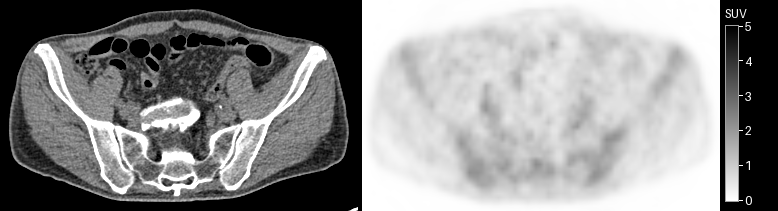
[18F]FDG PET/CT, axial slice; left: CT; right: PET, darker meaning more uptake.
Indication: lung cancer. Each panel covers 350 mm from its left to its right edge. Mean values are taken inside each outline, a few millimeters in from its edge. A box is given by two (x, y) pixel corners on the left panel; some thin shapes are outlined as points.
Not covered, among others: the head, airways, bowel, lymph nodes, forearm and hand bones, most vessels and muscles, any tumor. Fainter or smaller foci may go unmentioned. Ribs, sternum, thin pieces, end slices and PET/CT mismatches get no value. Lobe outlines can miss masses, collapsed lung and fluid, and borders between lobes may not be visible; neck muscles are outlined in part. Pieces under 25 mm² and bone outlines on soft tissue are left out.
Pelvic level.
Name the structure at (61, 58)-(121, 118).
Right iliopsoas muscle, mean SUV 0.8.
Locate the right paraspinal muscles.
At (143, 185)-(151, 189).
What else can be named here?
Sacrum: (116, 127)-(237, 195) and (152, 112)-(197, 129); mean SUV 1.4
Left iliac vein: (217, 107)-(236, 121)
Right iliac bone: outline (40, 44) (50, 45) (56, 54) (67, 89) (76, 103) (98, 121) (113, 125) (122, 166) (131, 176) (130, 186) (125, 192) (112, 189) (102, 177) (88, 125) (52, 89) (45, 62) (35, 52); mean SUV 1.6
Left gluteus minimus: outline (319, 64) (324, 69) (310, 98) (287, 117) (277, 121) (300, 97) (312, 70); mean SUV 0.9
Vertebra: (166, 100)-(181, 104)
Left iliac artery: (222, 98)-(231, 106)
Right gluteus maximus: outline (37, 136) (87, 162) (101, 183) (91, 183) (52, 158) (38, 143); mean SUV 0.6
Right gluteus minimus: outline (37, 61) (44, 68) (51, 89) (76, 120) (66, 117) (41, 92) (35, 75); mean SUV 0.8
Left gluteus maximus: outline (305, 147) (310, 148) (310, 152) (301, 160) (258, 180) (252, 178) (254, 171) (265, 162); mean SUV 0.6
Right gluteus medius: outline (26, 76) (33, 78) (60, 117) (84, 136) (93, 151) (93, 161) (78, 157) (64, 144) (35, 135) (21, 97) (21, 84); mean SUV 0.6
Left iliac bone: outline (315, 45) (324, 50) (325, 58) (314, 65) (299, 97) (271, 119) (247, 177) (239, 186) (228, 189) (220, 180) (220, 173) (234, 157) (235, 141) (240, 133) (238, 127) (243, 121) (262, 118) (285, 97) (309, 48); mean SUV 1.6
Right iliac artery: (117, 98)-(124, 106)
Right iliac vein: (120, 104)-(133, 115)
Left gluteus medius: outline (325, 74) (331, 78) (333, 95) (330, 117) (324, 130) (307, 140) (286, 144) (265, 160) (257, 161) (275, 125) (314, 97); mean SUV 0.7
Left iliopsoas muscle: (226, 53)-(304, 118); mean SUV 0.7